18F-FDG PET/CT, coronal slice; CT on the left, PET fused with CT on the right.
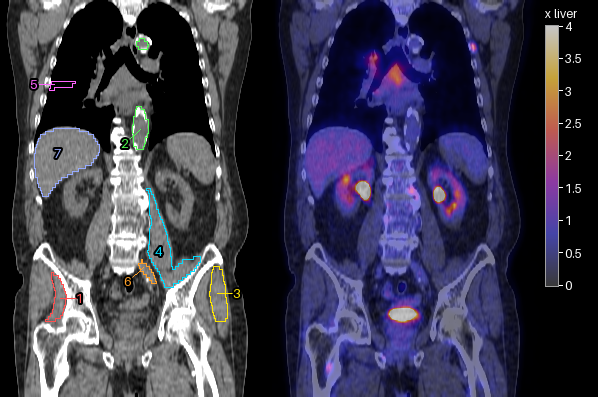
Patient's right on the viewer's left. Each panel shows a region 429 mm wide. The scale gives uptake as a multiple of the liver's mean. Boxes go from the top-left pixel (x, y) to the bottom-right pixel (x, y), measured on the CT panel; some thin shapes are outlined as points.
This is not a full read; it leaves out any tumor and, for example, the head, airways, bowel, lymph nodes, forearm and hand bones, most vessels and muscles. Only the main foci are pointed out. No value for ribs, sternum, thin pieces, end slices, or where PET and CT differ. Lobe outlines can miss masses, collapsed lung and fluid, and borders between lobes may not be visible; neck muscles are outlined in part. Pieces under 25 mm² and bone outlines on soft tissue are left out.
The plane lies in the middle of the trunk.
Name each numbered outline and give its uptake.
1: right gluteus minimus, mean uptake 0.5 times the liver's
2: aorta, mean uptake 0.8 times the liver's
3: left gluteus medius, mean uptake 0.4 times the liver's
4: left iliopsoas, mean uptake 0.4 times the liver's
5: right middle lobe
6: left iliac vein, mean uptake 0.8 times the liver's
7: liver, here 1.1 times the whole liver's mean
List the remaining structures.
Urinary bladder: (116, 313) to (140, 318); peak above 4 times the liver's mean, the top of the scale
Left kidney: (155, 169) to (194, 227); mean uptake 1.2 times the liver's
Right kidney: (63, 169) to (102, 215); mean uptake 1.3 times the liver's
Left lower lobe: (148, 88) to (214, 149); mean uptake 0.3 times the liver's
Right lower lobe: (36, 78) to (114, 149); mean uptake 0.4 times the liver's
Left upper lobe: (138, 3) to (204, 105); mean uptake 0.2 times the liver's
Right upper lobe: (52, 0) to (121, 80); mean uptake 0.2 times the liver's
Spleen: (166, 134) to (214, 183); mean uptake 0.7 times the liver's
Left atrium: (120, 94) to (134, 105)
Pulmonary artery: (142, 59) to (156, 71); mean uptake 0.8 times the liver's
Right gluteus medius: (29, 263) to (50, 327); mean uptake 0.5 times the liver's
Left gluteus minimus: (195, 275) to (211, 324); mean uptake 0.4 times the liver's
Right iliopsoas: outline (102, 191) (107, 191) (107, 199) (110, 206) (109, 230) (104, 244) (104, 252) (100, 256) (99, 262) (91, 269) (91, 274) (88, 277) (76, 277) (75, 274) (69, 274) (68, 271) (64, 271) (61, 263) (64, 263) (65, 266) (68, 263) (88, 265) (86, 241) (95, 213) (100, 205); mean uptake 0.5 times the liver's
Left ilium and acetabulum: outline (206, 247) (216, 247) (222, 259) (221, 265) (218, 265) (217, 262) (214, 265) (210, 265) (197, 281) (197, 287) (192, 297) (192, 305) (195, 309) (192, 318) (190, 315) (176, 315) (173, 321) (164, 325) (164, 333) (167, 334) (167, 337) (163, 337) (160, 340) (158, 331) (168, 291) (194, 271) (201, 262); mean uptake 0.3 times the liver's
Left inferior pubic (ischiopubic) ramus and ischium: (141, 350) to (151, 368)
Right ilium and acetabulum: outline (41, 244) (48, 244) (56, 265) (60, 266) (64, 272) (67, 272) (68, 275) (74, 275) (75, 278) (80, 278) (81, 281) (88, 281) (88, 299) (96, 322) (98, 343) (83, 343) (80, 337) (83, 330) (82, 322) (78, 321) (77, 318) (64, 318) (67, 297) (62, 281) (51, 266) (43, 262) (42, 258) (34, 258) (34, 253); mean uptake 0.4 times the liver's
Right inferior pubic (ischiopubic) ramus and ischium: (103, 353) to (112, 368)
Sacrum: (113, 266) to (133, 274)
Left femur: (168, 313) to (217, 396); mean uptake 0.2 times the liver's
Right femur: (34, 316) to (84, 396); mean uptake 0.4 times the liver's
Left humerus: (204, 0) to (231, 12); mean uptake 0.2 times the liver's
Right humerus: (40, 0) to (55, 2)
Left scapula: (205, 6) to (213, 12)
Right scapula: (43, 0) to (61, 8)
Vertebrae (parts of 8 levels): (121, 0) to (140, 2) and (120, 3) to (140, 21) and (117, 138) to (132, 152) and (114, 156) to (140, 174) and (111, 178) to (143, 196) and (112, 200) to (143, 218) and (110, 219) to (143, 240) and (110, 241) to (143, 262); mean uptake 0.8 times the liver's
Right ribs: (113, 0) to (118, 5) and (74, 3) to (84, 12) and (64, 22) to (68, 27) and (56, 38) to (61, 46) and (51, 56) to (55, 68) and (45, 78) to (50, 87) and (41, 94) to (45, 105) and (35, 113) to (39, 127) and (29, 141) to (33, 152) and (30, 169) to (33, 180)
Left ribs: (164, 0) to (168, 2) and (141, 0) to (148, 8) and (180, 13) to (189, 21) and (192, 28) to (196, 37) and (196, 44) to (201, 52) and (199, 59) to (204, 68) and (202, 78) to (207, 87) and (205, 94) to (210, 105) and (209, 119) to (214, 130) and (215, 144) to (219, 155) and (217, 166) to (220, 174)
Increased uptake in or close to the left kidney lies at (161, 184) to (173, 202), (174, 203) to (184, 215) and (183, 191) to (187, 199); brightest of these: peak above 4 times the liver's mean, the top of the scale. Increased uptake in or close to the right kidney lies at (70, 175) to (77, 183), (76, 197) to (78, 202) and (80, 181) to (99, 199); highest among them: peak above 4 times the liver's mean, the top of the scale.
Focal uptake in the chest, near the midline, at (113, 63) to (133, 87): peak uptake 2.7 times the liver's mean. There is a focus of increased uptake in the chest, left of the midline, next to a left rib (peak uptake 2.2 times the liver's mean), at (200, 44) to (203, 49). A focus of increased uptake lies in the right lung field, in or next to the right upper lobe, at (95, 53) to (107, 74); peak uptake 2.2 times the liver's mean.